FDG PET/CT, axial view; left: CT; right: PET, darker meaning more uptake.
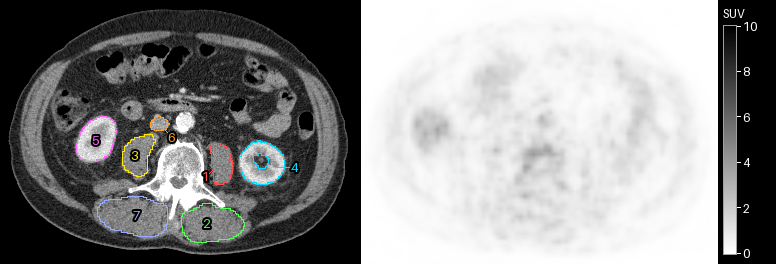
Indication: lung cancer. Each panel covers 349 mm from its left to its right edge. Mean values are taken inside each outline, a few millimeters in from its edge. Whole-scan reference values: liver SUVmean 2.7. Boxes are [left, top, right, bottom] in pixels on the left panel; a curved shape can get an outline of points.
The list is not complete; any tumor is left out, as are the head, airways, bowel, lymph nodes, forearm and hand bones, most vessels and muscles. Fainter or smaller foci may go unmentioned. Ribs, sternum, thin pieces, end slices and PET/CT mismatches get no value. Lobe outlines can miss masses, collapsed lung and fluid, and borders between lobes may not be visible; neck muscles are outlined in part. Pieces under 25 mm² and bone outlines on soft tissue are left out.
The slice passes through the abdomen.
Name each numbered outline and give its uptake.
1: left psoas muscle, mean SUV 1.0
2: left paraspinal muscles, mean SUV 0.9
3: right psoas muscle, mean SUV 1.1
4: left kidney
5: right kidney
6: IVC
7: right paraspinal muscles, mean SUV 1.0
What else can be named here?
Aorta: [176, 113, 193, 130]; mean SUV 2.0, below the liver
Vertebrae (parts of two levels): outline 176,140 192,143 198,150 203,160 201,181 224,206 206,196 190,206 184,193 176,200 170,219 173,194 169,190 165,190 160,199 147,190 128,190 154,178 162,151 175,145 and [181, 196, 189, 209]; mean SUV 2.1